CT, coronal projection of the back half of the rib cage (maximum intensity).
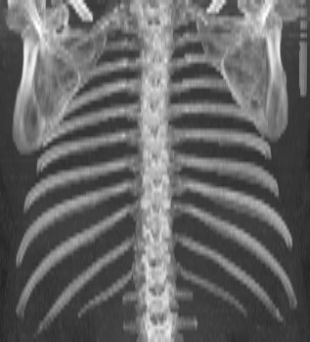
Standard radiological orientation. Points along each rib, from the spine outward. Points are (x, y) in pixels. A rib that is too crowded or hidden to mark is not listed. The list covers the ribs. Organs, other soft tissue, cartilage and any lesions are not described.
Right 1st rib: (121, 12) (103, 20)
Right 2nd rib: (125, 27) (105, 30)
Right 3rd rib: (127, 46) (107, 49)
Right 4th rib: (127, 64) (106, 68)
Right 5th rib: (125, 87) (103, 92) (82, 101)
Right 6th rib: (123, 112) (103, 114) (82, 122)
Right 7th rib: (124, 136) (103, 140) (83, 145)
Right 8th rib: (126, 163) (105, 168) (84, 172)
Right 9th rib: (126, 186) (105, 194) (83, 203)
Right 10th rib: (125, 211) (104, 225) (83, 237)
Right 11th rib: (124, 246) (104, 260) (84, 277)
Right 12th rib: (125, 279) (106, 294) (85, 307)
Left 1st rib: (179, 6) (199, 9)
Left 2nd rib: (182, 21)
Left 3rd rib: (185, 39)
Left 4th rib: (186, 60) (205, 63)
Left 5th rib: (183, 85) (205, 83) (224, 87)
Left 6th rib: (182, 108) (203, 108) (223, 110)
Left 7th rib: (182, 133) (203, 135) (224, 137)
Left 8th rib: (184, 160) (205, 164) (226, 166)
Left 9th rib: (184, 185) (205, 189) (225, 198)
Left 10th rib: (183, 208) (204, 217) (224, 229)
Left 11th rib: (183, 239) (205, 250) (225, 263)
Left 12th rib: (183, 273) (206, 284) (227, 296)